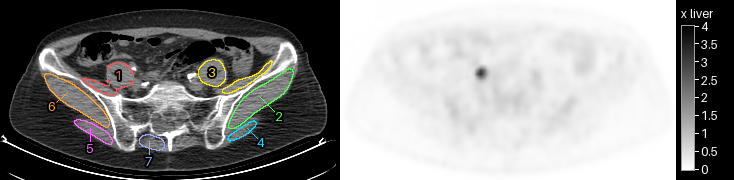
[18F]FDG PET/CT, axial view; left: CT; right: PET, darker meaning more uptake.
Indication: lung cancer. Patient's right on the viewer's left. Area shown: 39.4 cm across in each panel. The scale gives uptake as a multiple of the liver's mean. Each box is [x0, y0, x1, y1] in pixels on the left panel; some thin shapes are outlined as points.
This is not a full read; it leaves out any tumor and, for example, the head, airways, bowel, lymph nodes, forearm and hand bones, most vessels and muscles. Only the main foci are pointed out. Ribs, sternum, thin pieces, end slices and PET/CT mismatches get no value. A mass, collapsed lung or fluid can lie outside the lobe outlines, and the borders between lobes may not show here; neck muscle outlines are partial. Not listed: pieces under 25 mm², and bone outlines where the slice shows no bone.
Pelvis.
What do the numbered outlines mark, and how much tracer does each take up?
1: right iliopsoas, mean uptake 0.4 times the liver's
2: left gluteus medius, mean uptake 0.3 times the liver's
3: left psoas and iliacus, mean uptake 0.3 times the liver's
4: left gluteus maximus
5: right gluteus maximus, mean uptake 0.2 times the liver's
6: right gluteus medius, mean uptake 0.3 times the liver's
7: right deep back muscles, mean uptake 0.3 times the liver's
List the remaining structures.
Left iliac artery: [188, 73, 196, 78]
Right iliac artery: [131, 65, 138, 70]
Left iliac vein: [189, 81, 202, 91]
Right iliac vein: [132, 79, 141, 88]
Left deep back muscles: [175, 135, 199, 149]; mean uptake 0.3 times the liver's
Left ilium: outline 284,42 292,46 296,60 284,70 249,88 234,103 224,126 222,142 214,148 208,148 205,130 218,112 221,96 235,94 267,73; mean uptake 0.4 times the liver's
Right ilium: outline 47,48 53,50 60,66 68,73 105,96 119,96 118,110 135,130 132,150 119,147 105,107 92,92 72,78 42,68 39,57; mean uptake 0.4 times the liver's
Sacrum: [118, 86, 220, 132] and outline 175,125 186,125 187,131 175,135 171,139 171,147 169,149 167,137 161,134 169,127; mean uptake 0.5 times the liver's
There is increased uptake outside the named organs at [137, 69, 144, 77] (peak uptake 3.1 times the liver's mean).